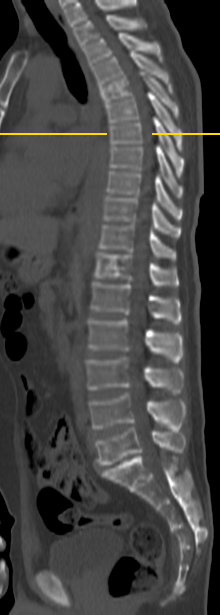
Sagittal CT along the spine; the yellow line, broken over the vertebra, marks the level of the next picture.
The line crosses the T7 vertebral body.
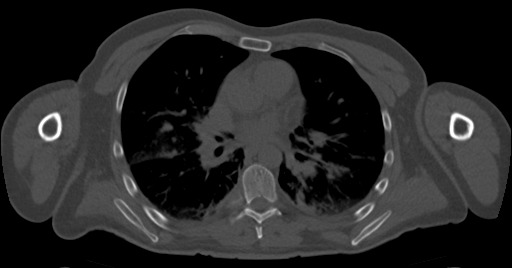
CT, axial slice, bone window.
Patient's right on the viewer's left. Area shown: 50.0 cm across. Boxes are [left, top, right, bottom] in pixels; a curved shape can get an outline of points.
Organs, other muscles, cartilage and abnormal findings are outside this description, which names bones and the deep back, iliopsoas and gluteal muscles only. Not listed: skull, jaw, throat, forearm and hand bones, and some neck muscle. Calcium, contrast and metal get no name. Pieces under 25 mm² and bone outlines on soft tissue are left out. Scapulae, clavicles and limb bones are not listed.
| Structure | Location |
|---|---|
| part of T6 | [255, 226, 262, 237] |
| T7 vertebra | [241, 164, 276, 205] and [229, 207, 280, 223] |
| left 3rd rib | [320, 44, 353, 63] |
| left 4th rib | [383, 112, 390, 131] |
| left 5th rib | [385, 150, 393, 165] |
| left 6th rib | [375, 178, 387, 194] |
| left 7th rib | [354, 202, 373, 222] |
| right 3rd rib | [172, 25, 191, 35] |
| right 4th rib | [117, 82, 126, 112] |
| right 5th rib | [114, 141, 122, 157] |
| right 6th rib | [123, 175, 137, 197] |
| right 7th rib | [144, 207, 170, 229] and [232, 196, 240, 205] |
| sternum | [239, 37, 271, 51] |
| left deep back muscles | [264, 218, 300, 240] |
| right deep back muscles | [214, 219, 254, 240] |